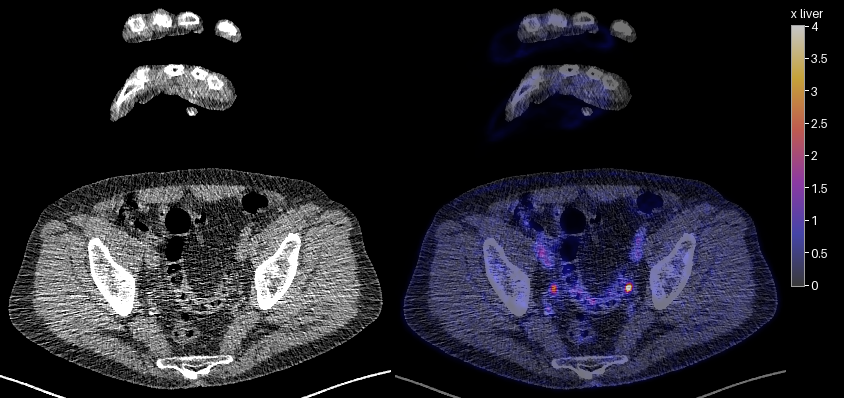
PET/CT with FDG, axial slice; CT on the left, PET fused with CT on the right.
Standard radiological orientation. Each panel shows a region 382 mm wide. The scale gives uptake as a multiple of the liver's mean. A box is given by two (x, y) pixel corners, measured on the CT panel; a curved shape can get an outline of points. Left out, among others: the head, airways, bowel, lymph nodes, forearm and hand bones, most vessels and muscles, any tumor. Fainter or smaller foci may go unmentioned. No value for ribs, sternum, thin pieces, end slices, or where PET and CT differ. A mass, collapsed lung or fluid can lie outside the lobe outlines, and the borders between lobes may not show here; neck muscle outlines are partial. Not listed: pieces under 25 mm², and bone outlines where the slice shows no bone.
Pelvis.
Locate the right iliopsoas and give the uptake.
At (84, 219)-(140, 269); mean uptake 0.3 times the liver's.
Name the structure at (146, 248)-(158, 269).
Right iliac vein.
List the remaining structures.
Left external iliac artery: (241, 225)-(251, 238)
Left external iliac vein: (235, 239)-(248, 260)
Left ilium: (255, 233)-(300, 309); mean uptake 0.4 times the liver's
Right gluteus maximus: outline (41, 307) (67, 314) (99, 333) (138, 348) (151, 359) (155, 369) (144, 374) (121, 361) (65, 340) (48, 326); mean uptake 0.2 times the liver's
Sacrum: (156, 356)-(232, 378); mean uptake 0.2 times the liver's
Left gluteus maximus: outline (352, 294) (354, 309) (339, 326) (320, 337) (280, 350) (248, 369) (236, 366) (236, 361) (256, 341) (272, 331) (305, 324) (324, 308); mean uptake 0.3 times the liver's
Left gluteus minimus: outline (310, 230) (317, 233) (311, 273) (300, 292) (287, 298) (300, 270) (306, 234); mean uptake 0.3 times the liver's
Right gluteus medius: (36, 239)-(108, 324); mean uptake 0.3 times the liver's
Left iliopsoas: (249, 208)-(308, 261); mean uptake 0.3 times the liver's
Right external iliac artery: (141, 239)-(149, 250)
Right ilium: (88, 237)-(134, 315); mean uptake 0.4 times the liver's
Left gluteus medius: (275, 227)-(354, 321); mean uptake 0.3 times the liver's
Right gluteus minimus: outline (72, 236) (80, 239) (84, 266) (106, 306) (93, 300) (82, 289) (73, 272) (67, 249) (68, 237); mean uptake 0.3 times the liver's
Further areas of uptake in the abdomen or pelvis: (230, 283)-(237, 291); peak above 4 times the liver's mean, the top of the scale.